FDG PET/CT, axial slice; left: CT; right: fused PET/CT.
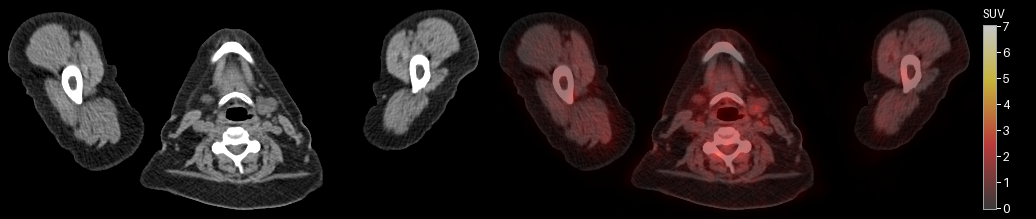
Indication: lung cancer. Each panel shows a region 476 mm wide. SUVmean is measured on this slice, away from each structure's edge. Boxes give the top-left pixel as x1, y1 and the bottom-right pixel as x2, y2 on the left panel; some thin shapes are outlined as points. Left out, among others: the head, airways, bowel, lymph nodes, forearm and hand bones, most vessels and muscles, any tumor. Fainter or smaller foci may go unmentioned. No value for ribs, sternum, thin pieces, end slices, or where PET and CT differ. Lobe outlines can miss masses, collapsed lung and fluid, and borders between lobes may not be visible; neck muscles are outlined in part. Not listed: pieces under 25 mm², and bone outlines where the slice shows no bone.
Level of the middle cervical spine.
Anatomy and uptake:
Left humerus: x1=410 y1=54 x2=429 y2=92; SUVmean 1.1
Right humerus: x1=62 y1=64 x2=82 y2=104; SUVmean 1.0
Cervical vertebrae (parts of two levels): x1=228 y1=128 x2=244 y2=134 and outline 245,131 248,141 259,143 259,148 256,151 248,151 240,158 240,171 240,166 235,164 227,153 217,153 212,150 212,146 214,143 222,143 225,134 236,142 243,137